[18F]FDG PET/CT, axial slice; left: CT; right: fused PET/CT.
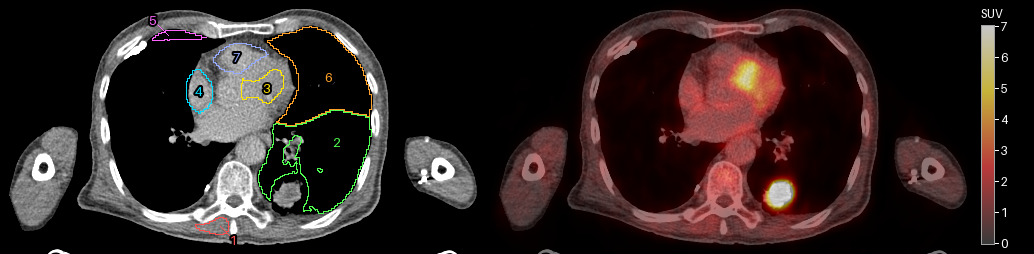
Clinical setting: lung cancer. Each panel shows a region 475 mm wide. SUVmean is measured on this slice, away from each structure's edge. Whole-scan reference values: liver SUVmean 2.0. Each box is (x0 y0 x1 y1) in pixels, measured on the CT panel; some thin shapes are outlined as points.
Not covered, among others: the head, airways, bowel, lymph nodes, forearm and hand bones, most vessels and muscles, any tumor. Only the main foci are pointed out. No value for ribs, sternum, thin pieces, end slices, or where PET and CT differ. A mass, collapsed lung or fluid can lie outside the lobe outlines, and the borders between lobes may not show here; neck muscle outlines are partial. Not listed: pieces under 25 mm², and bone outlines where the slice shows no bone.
The slice passes through the chest.
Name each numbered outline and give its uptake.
1: right paraspinal muscles, mean SUV 1.5
2: lower lobe of the left lung, mean SUV 0.3, well below the liver
3: left ventricle, mean SUV 3.5, above the liver
4: right atrium, mean SUV 1.8, similar to the liver
5: upper lobe of the right lung
6: upper lobe of the left lung, mean SUV 0.3, well below the liver
7: right ventricle, mean SUV 1.5, below the liver
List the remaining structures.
Lower lobe of the right lung: (109 114 232 211); mean SUV 0.3, well below the liver
Middle lobe of the right lung: (107 38 223 125); mean SUV 0.4, well below the liver
Heart muscle: (241 55 297 109); mean SUV 3.7, above the liver
Left atrium: (199 98 268 140); mean SUV 1.6, below the liver
Aorta: (236 137 265 163) and (216 78 237 103); mean SUV 1.6, below the liver
Left paraspinal muscles: (238 218 283 236); mean SUV 0.8
Left humerus: (431 157 453 180); mean SUV 0.7
Right humerus: (32 153 54 180); mean SUV 1.0
Sternum: (217 24 272 36)
Vertebrae (parts of two levels): (199 161 268 226) and (230 220 235 233); mean SUV 2.1
Right ribs: (118 43 131 56) and (99 77 108 99) and (102 120 109 143) and (110 163 123 194) and (144 207 207 220)
Left ribs: (335 33 357 54) and (367 74 377 93) and (372 110 378 136) and (358 158 369 189) and (301 211 338 228) and (265 213 271 221)
There is a focus of increased uptake in the left lung field, in or next to the lower lobe of the left lung (peak above the display maximum of SUV 7), at (275 178 305 211).